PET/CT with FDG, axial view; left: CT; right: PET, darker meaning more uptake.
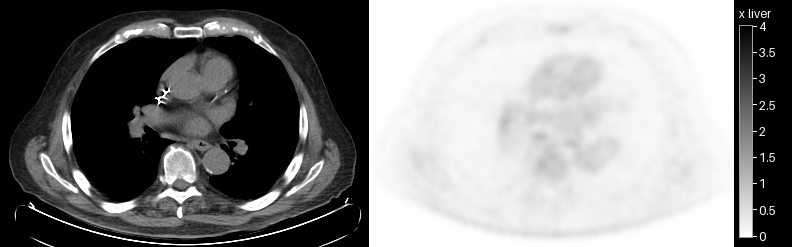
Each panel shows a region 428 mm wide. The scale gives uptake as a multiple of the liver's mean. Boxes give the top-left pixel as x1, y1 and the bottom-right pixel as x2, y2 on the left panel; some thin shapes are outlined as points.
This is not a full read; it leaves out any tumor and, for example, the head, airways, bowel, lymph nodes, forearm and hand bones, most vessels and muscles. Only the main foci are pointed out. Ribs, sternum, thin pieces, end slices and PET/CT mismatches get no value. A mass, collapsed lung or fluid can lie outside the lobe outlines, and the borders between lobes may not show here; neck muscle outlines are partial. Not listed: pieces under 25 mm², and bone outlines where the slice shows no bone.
The slice passes through the chest.
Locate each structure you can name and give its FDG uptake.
| Structure | Location | Uptake |
|---|---|---|
| lower lobe of the left lung | x1=210 y1=128 x2=298 y2=198 and x1=222 y1=146 x2=232 y2=152 | about 0.2 x liver |
| lower lobe of the right lung | x1=73 y1=130 x2=170 y2=200 | about 0.2 x liver |
| middle lobe of the right lung | x1=81 y1=78 x2=157 y2=131 | about 0.2 x liver |
| upper lobe of the left lung | x1=205 y1=35 x2=298 y2=138 | about 0.2 x liver |
| upper lobe of the right lung | outline 136,38 169,41 195,39 195,43 171,61 157,79 131,77 100,84 86,98 81,108 81,129 73,133 73,103 91,66 105,52 | about 0.1 x liver |
| left atrium | x1=182 y1=115 x2=205 y2=130 | - |
| aorta | x1=168 y1=70 x2=200 y2=100 and x1=203 y1=147 x2=230 y2=174 | about 0.7 x liver |
| pulmonary trunk | x1=201 y1=57 x2=231 y2=91 | about 0.7 x liver |
| pulmonary artery | x1=238 y1=144 x2=246 y2=152 | - |
| left paraspinal muscles | x1=185 y1=199 x2=216 y2=216 | about 0.3 x liver |
| right paraspinal muscles | x1=145 y1=199 x2=175 y2=217 | about 0.3 x liver |
| left scapula | outline 320,161 322,161 322,166 319,172 294,192 288,194 289,191 306,178 312,167 | - |
| right scapula | outline 42,154 48,157 56,173 77,191 66,187 44,168 41,160 | - |
| sternum | x1=174 y1=27 x2=202 y2=37 | - |
| vertebrae (parts of two levels) | x1=164 y1=148 x2=194 y2=183 and x1=152 y1=188 x2=200 y2=202 and x1=177 y1=207 x2=181 y2=216 | about 0.8 x liver |
| right ribs | x1=124 y1=32 x2=129 y2=36 and x1=91 y1=36 x2=119 y2=62 and x1=63 y1=114 x2=71 y2=152 and x1=73 y1=172 x2=89 y2=194 and x1=104 y1=201 x2=134 y2=212 | - |
| left ribs | x1=254 y1=36 x2=277 y2=55 and x1=300 y1=108 x2=306 y2=138 and x1=285 y1=157 x2=301 y2=181 and x1=241 y1=192 x2=276 y2=210 | - |